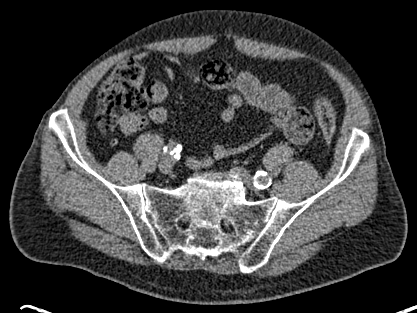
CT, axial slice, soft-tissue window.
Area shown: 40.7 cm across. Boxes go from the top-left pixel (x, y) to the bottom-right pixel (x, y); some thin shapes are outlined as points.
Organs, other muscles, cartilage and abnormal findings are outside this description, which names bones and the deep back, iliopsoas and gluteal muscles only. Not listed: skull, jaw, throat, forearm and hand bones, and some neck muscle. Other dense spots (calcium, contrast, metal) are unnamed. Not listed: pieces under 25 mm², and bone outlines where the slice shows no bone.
Pelvic level.
[{"structure": "left ilium", "location": "outline (353, 127) (366, 133) (367, 148) (352, 171) (293, 218) (263, 265) (242, 272) (239, 259) (265, 228) (278, 199) (303, 201) (323, 189) (341, 171)"}, {"structure": "right ilium", "location": "outline (61, 109) (67, 110) (78, 148) (93, 169) (117, 184) (143, 185) (144, 215) (157, 238) (158, 249) (164, 252) (164, 260) (156, 260) (142, 248) (121, 201) (103, 181) (71, 158) (59, 136) (50, 128) (50, 116)"}, {"structure": "sacrum", "location": "(144, 176) to (275, 258)"}, {"structure": "left deep back muscles", "location": "(210, 258) to (233, 272)"}, {"structure": "right deep back muscles", "location": "(168, 253) to (195, 269)"}, {"structure": "left gluteus maximus", "location": "(267, 244) to (320, 274)"}, {"structure": "right gluteus maximus", "location": "(67, 222) to (143, 263)"}, {"structure": "left gluteus medius", "location": "outline (367, 158) (374, 161) (375, 169) (374, 200) (369, 211) (354, 223) (341, 224) (295, 248) (279, 251) (279, 242) (294, 222) (354, 178)"}, {"structure": "right gluteus medius", "location": "(41, 141) to (126, 232)"}, {"structure": "right gluteus minimus", "location": "(62, 149) to (80, 171)"}, {"structure": "left iliopsoas", "location": "(264, 136) to (346, 198)"}, {"structure": "right iliopsoas", "location": "(76, 127) to (163, 183)"}]